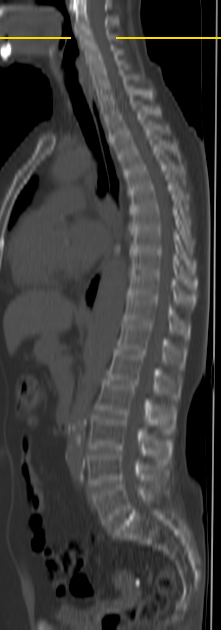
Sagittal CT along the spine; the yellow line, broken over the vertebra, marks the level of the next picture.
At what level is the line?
The slice is at C3.
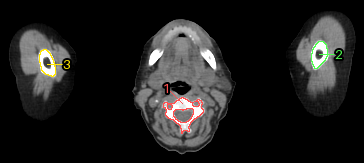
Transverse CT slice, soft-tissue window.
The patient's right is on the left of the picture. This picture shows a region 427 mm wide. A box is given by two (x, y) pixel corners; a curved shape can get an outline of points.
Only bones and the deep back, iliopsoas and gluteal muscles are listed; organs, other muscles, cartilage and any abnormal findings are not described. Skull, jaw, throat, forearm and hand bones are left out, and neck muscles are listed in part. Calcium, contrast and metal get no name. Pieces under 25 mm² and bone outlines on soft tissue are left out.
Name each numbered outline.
1: C3
2: left humerus
3: right humerus